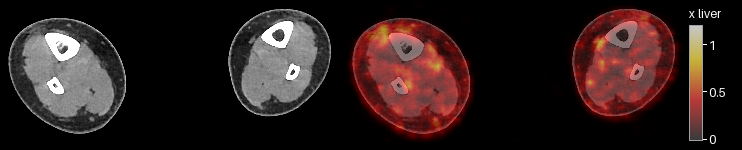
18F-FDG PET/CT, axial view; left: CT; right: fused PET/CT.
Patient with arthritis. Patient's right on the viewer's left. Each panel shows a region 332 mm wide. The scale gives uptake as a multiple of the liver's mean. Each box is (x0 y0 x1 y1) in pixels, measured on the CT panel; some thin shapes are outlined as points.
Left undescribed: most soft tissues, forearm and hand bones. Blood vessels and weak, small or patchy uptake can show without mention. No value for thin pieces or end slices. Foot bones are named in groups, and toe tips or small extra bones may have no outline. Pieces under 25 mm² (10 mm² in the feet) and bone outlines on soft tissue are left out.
The slice passes through the lower legs.
[{"structure": "left fibula", "location": "(287 63 299 79)"}, {"structure": "right fibula", "location": "(47 77 63 93)"}, {"structure": "left tibia", "location": "(262 20 293 47)", "uptake": "mean uptake 0.1 times the liver's"}, {"structure": "right tibia", "location": "(46 31 78 61)", "uptake": "mean uptake 0.1 times the liver's"}]